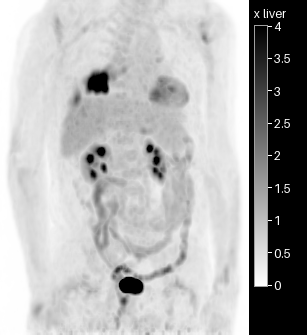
FDG PET maximum intensity projection (MIP), seen from 35° right of the front (right anterior oblique), from the shoulders to the upper thighs; darker means more uptake.
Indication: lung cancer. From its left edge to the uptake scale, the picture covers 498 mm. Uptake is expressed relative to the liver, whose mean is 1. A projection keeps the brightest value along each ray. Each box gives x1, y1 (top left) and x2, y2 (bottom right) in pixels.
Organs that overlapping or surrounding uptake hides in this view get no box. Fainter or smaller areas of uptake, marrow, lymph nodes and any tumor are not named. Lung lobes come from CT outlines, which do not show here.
Heart, x1=120 y1=67 x2=189 y2=110, up to 2.6 x liver. The liver is at x1=58 y1=93 x2=188 y2=160, around 1.1 on the scale as projected. Left kidney, x1=138 y1=134 x2=169 y2=185, peak above the display maximum of 4 x liver. Right kidney x1=75 y1=142 x2=113 y2=185: peak above the display maximum of 4 x liver. The bladder is at x1=117 y1=277 x2=146 y2=295, peak above the display maximum of 4 x liver.
Increased uptake in the right lung field, in or next to the lower lobe of the right lung covers x1=82 y1=64 x2=117 y2=95 (peak above the display maximum of 4 x liver). A focus of increased uptake lies in the lower chest or upper abdomen, right of the midline, at x1=72 y1=89 x2=81 y2=105; up to 2.7 x liver. Focal uptake in the left arm or shoulder, at x1=201 y1=32 x2=207 y2=43: up to 2.0 x liver.
Further increased uptake at x1=94 y1=184 x2=102 y2=203, x1=113 y1=264 x2=123 y2=275, x1=119 y1=297 x2=127 y2=305, x1=162 y1=267 x2=171 y2=275 and x1=122 y1=267 x2=126 y2=272 (brightest of these: up to 3.3 x liver) lies outside the named organs, though on this projection it may overlap them.